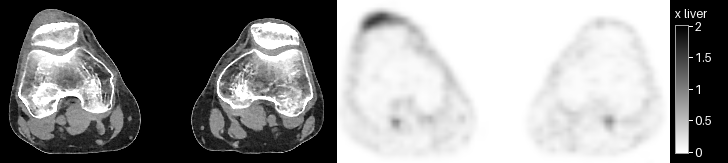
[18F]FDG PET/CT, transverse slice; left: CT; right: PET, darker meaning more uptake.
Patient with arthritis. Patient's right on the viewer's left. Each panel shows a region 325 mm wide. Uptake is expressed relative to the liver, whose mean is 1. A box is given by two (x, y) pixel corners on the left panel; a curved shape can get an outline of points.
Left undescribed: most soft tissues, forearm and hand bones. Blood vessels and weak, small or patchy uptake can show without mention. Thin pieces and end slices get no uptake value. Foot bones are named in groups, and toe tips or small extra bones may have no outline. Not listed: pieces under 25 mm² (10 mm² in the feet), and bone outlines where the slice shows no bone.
Level of the knees.
[{"structure": "left femur", "location": "(217, 48)-(313, 115)", "uptake": "mean uptake 0.1 times the liver's"}, {"structure": "right femur", "location": "(19, 47)-(113, 116)", "uptake": "mean uptake 0.1 times the liver's"}, {"structure": "left patella", "location": "(252, 22)-(298, 49)", "uptake": "mean uptake 0.1 times the liver's"}, {"structure": "right patella", "location": "(31, 21)-(78, 49)", "uptake": "mean uptake 0.2 times the liver's"}]
A focus of increased uptake lies in the right knee region, next to the right patella, at (25, 12)-(62, 30); peak uptake 1.5 times the liver's mean. Blood vessels and other physiologic uptake can look like this, as can disease.